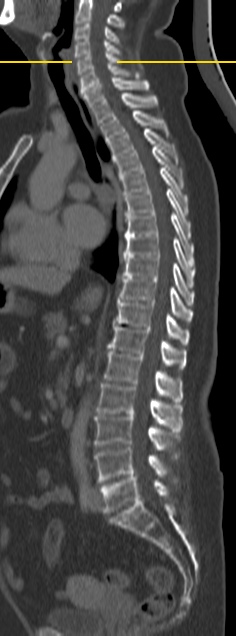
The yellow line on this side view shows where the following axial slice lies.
The slice is at C5.
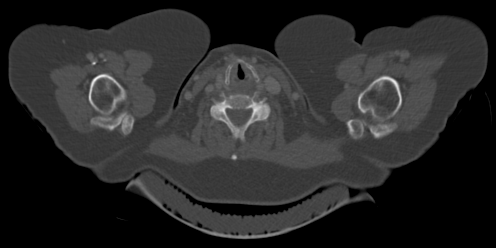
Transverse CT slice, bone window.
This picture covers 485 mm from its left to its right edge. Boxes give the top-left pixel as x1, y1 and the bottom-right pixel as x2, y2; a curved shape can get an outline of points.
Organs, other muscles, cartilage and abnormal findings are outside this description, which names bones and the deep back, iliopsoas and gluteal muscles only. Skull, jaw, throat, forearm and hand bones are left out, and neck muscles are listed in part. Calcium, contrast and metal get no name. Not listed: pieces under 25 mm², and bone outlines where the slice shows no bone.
C5 vertebra at x1=210 y1=92 x2=269 y2=140. The left clavicle is at x1=346 y1=120 x2=363 y2=137. Right clavicle at x1=121 y1=115 x2=134 y2=133. Left humerus at x1=358 y1=75 x2=401 y2=122. Right humerus at x1=89 y1=73 x2=127 y2=115. The left scapula is at x1=363 y1=115 x2=395 y2=138. Right scapula at x1=91 y1=106 x2=127 y2=130.